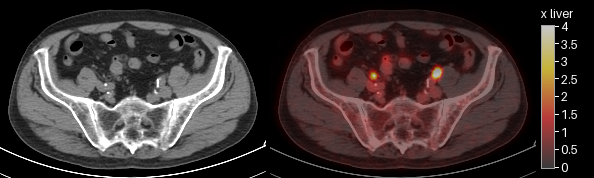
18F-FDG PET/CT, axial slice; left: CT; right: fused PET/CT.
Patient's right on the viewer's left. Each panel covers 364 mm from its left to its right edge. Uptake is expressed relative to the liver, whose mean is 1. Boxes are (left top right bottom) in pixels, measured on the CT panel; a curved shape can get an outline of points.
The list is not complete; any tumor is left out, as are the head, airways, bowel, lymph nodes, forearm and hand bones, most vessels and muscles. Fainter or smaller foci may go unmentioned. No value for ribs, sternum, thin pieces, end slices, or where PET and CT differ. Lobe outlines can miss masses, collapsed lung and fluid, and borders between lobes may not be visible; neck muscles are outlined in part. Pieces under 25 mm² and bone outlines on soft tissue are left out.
Pelvic level.
Anatomy and uptake:
Left iliac artery: (157 77 164 84)
Right iliac artery: (104 80 110 85)
Left iliac vein: (158 85 171 97)
Right iliac vein: (96 82 107 91)
Left paraspinal muscles: (138 147 157 158)
Right paraspinal muscles: (107 145 127 157); about 0.3 x liver
Left gluteus maximus: outline 229,122 233,123 233,128 219,140 181,156 169,154 190,136; about 0.3 x liver
Right gluteus maximus: (31 125 92 155); about 0.3 x liver
Left gluteus medius: outline 237,68 242,70 247,82 245,107 234,115 186,132 187,124 195,115 217,103 230,92 235,84; about 0.2 x liver
Right gluteus medius: (17 82 75 129); about 0.3 x liver
Left gluteus minimus: outline 230,61 233,63 233,78 229,89 217,100 203,105 206,100 221,89
Right gluteus minimus: outline 32,64 35,65 40,86 58,104 44,99 34,89 31,75
Left iliopsoas muscle: (168 57 216 96); about 0.2 x liver
Right iliopsoas muscle: (50 68 95 96); about 0.4 x liver
Left iliac bone: outline 219,46 231,50 225,62 220,89 193,110 175,142 164,148 166,128 172,115 174,101 196,94 207,86 217,69; about 0.5 x liver
Right iliac bone: outline 42,48 47,49 47,67 52,83 66,94 90,101 90,108 102,143 99,147 90,142 72,112 43,90 38,61 34,56 34,53; about 0.6 x liver
Sacrum: (91 97 172 153); about 0.5 x liver
There is also increased uptake at (100 72 106 78) (peak above the display maximum of 4 x liver), outside the named organs. Uptake is also increased at (162 67 171 78) (peak above the display maximum of 4 x liver).